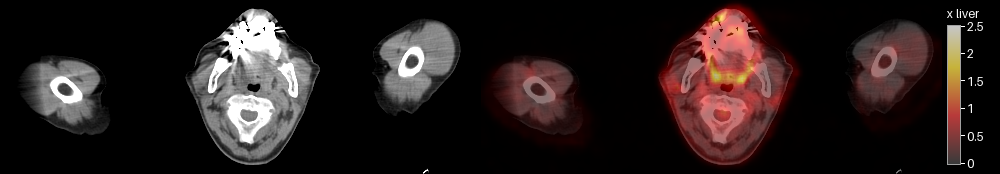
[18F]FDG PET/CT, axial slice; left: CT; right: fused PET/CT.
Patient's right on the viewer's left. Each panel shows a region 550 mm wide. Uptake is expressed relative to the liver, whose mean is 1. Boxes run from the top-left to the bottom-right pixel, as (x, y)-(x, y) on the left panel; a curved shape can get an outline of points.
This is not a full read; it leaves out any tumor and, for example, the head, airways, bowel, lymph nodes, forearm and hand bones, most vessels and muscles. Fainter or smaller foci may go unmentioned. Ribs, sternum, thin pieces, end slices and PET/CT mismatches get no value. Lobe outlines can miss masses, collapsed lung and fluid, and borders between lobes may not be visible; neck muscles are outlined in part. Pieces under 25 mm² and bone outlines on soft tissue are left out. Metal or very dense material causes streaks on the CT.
Level of the upper cervical spine.
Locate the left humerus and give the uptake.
At (399, 47)-(423, 76); mean uptake 0.3 times the liver's.
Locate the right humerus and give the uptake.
At (51, 76)-(81, 103); mean uptake 0.2 times the liver's.
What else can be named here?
Cervical vertebra: (228, 95)-(272, 142); mean uptake 0.6 times the liver's
A focus of increased uptake lies at the level of the upper neck, near the midline, in front of the spine, at (238, 68)-(250, 81); peak uptake 2.2 times the liver's mean. A focus of increased uptake lies at the level of the upper neck, left of the midline, in front of the spine, at (263, 64)-(278, 82); peak uptake 2.0 times the liver's mean. There is a focus of increased uptake at the level of the upper neck, over 4 cm in front of the spine, near the midline (peak uptake 1.7 times the liver's mean), at (241, 14)-(250, 23). Focal uptake at the level of the upper neck, near the midline, in front of the spine, at (253, 74)-(261, 79): peak uptake 1.5 times the liver's mean.